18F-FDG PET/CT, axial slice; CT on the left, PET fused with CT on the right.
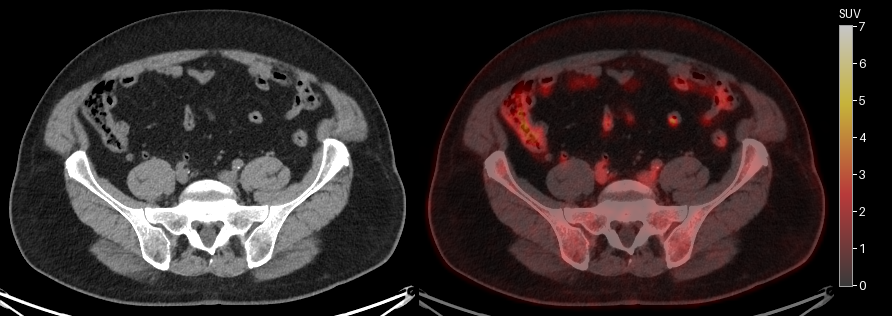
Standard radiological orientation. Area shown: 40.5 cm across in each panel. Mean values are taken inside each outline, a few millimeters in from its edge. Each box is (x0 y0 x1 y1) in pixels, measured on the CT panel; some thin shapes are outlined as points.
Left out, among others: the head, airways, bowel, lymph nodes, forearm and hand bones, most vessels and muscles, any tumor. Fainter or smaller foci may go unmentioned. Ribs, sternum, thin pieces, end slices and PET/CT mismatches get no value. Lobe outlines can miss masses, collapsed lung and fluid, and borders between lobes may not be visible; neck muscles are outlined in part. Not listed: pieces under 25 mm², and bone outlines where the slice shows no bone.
The slice passes through the pelvis.
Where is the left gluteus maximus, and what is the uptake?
At (268 240 318 274); SUVmean 0.6.
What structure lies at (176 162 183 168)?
Right iliac artery.
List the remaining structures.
Vertebra: (186 180 228 191)
Left iliac vein: (219 171 237 186)
Right iliopsoas: (99 160 172 207); SUVmean 0.5
Left iliac artery: (232 159 242 169)
Left gluteus medius: (279 169 350 246); SUVmean 0.6
Left deep back muscles: (215 247 242 274); SUVmean 0.6
Right gluteus maximus: (89 240 144 277); SUVmean 0.5
Sacrum: (145 198 267 254); SUVmean 1.2
Left iliopsoas: (240 149 322 203); SUVmean 0.5
Right deep back muscles: (174 247 204 274); SUVmean 0.6
Right iliac vein: (175 169 187 183)
Right gluteus medius: outline 67,180 81,186 131,227 137,240 134,249 124,248 103,236 79,217 66,191; SUVmean 0.6
Right ilium: outline 79,150 84,152 94,180 105,192 129,208 142,209 148,224 163,233 169,243 166,269 157,268 145,260 136,231 120,212 69,174 66,160; SUVmean 1.4
Left ilium: outline 326,139 342,144 348,154 347,165 289,212 276,234 268,260 250,267 246,258 246,241 266,220 271,207 294,200 311,186 321,169; SUVmean 1.4